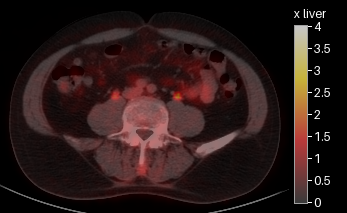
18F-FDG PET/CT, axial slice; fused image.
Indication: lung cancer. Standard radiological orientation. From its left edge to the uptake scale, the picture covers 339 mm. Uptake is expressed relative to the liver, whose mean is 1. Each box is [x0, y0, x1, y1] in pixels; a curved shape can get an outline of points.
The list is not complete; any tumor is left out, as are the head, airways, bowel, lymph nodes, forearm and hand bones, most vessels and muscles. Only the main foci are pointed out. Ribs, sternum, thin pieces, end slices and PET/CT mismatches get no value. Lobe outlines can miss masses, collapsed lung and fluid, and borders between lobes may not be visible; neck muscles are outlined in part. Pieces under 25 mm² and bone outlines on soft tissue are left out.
Level of the iliac crests.
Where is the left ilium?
Outline 232,133 236,133 236,135 221,147 205,154 197,153 197,149 202,145.
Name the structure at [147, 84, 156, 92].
Left common iliac artery.
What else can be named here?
Right common iliac artery: [136, 79, 146, 87]
Vertebrae (parts of two levels): [109, 101, 180, 162] and [131, 139, 138, 145] and [149, 141, 156, 147]; mean uptake 0.7 times the liver's
Left psoas: [169, 101, 201, 135]; mean uptake 0.3 times the liver's
Right psoas: [90, 97, 123, 133]; mean uptake 0.4 times the liver's
Right deep back muscles: [96, 144, 137, 179]; mean uptake 0.4 times the liver's
Left deep back muscles: [148, 148, 191, 182]; mean uptake 0.4 times the liver's
Inferior vena cava: [124, 87, 139, 97]